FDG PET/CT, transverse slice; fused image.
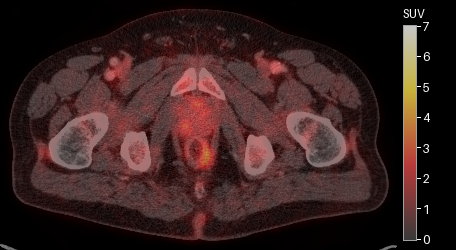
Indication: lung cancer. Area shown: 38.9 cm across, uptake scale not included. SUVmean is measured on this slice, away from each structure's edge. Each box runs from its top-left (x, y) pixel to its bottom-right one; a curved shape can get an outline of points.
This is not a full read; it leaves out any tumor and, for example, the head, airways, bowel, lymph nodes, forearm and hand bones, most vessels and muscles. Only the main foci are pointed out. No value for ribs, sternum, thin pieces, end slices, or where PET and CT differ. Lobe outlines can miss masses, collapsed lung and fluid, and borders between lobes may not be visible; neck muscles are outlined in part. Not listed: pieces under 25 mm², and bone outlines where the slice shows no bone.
The slice passes through the pelvis.
On this slice:
- Left gluteus maximus: (214, 170) to (367, 219); SUVmean about 0.5
- Right gluteus maximus: (37, 169) to (185, 219); SUVmean about 0.6
- Left iliopsoas: (280, 80) to (311, 105); SUVmean about 0.7
- Right iliopsoas: (78, 77) to (106, 106); SUVmean about 0.7
- Left ischium: (244, 133) to (273, 174); SUVmean about 1.2
- Left pubic bone: (198, 67) to (225, 99); SUVmean about 1.7
- Right ischium: (121, 130) to (150, 171); SUVmean about 1.2
- Right pubic bone: (171, 67) to (196, 96); SUVmean about 2.0
- Coccyx or lowest sacrum: (195, 184) to (203, 197)
- Left femur: (286, 111) to (346, 166); SUVmean about 0.6
- Right femur: (49, 112) to (108, 168); SUVmean about 0.6